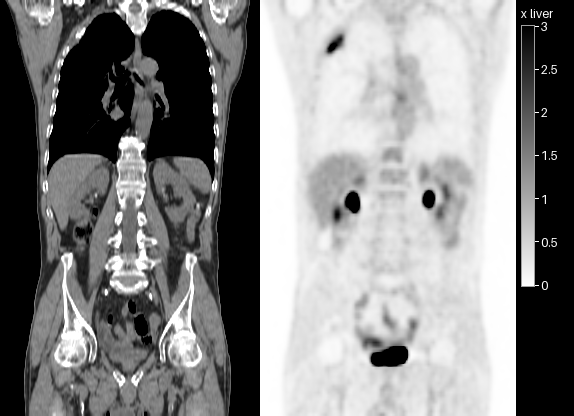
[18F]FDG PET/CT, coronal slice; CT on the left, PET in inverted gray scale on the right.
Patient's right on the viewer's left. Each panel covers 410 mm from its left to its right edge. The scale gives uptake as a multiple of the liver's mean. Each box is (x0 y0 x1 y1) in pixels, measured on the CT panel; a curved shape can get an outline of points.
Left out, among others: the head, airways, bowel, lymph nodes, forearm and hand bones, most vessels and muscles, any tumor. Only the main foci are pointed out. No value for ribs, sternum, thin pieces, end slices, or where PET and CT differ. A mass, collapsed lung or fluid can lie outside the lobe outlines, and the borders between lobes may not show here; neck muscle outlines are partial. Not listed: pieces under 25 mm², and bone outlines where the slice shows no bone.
The plane lies in the middle of the trunk.
[{"structure": "bladder", "location": "(109 344 146 362)", "uptake": "peak above the display maximum of 3 x liver"}, {"structure": "left kidney", "location": "(153 166 195 221)"}, {"structure": "right kidney", "location": "(69 169 108 218)", "uptake": "about 1.4 x liver"}, {"structure": "liver", "location": "(49 153 102 230)", "uptake": "here 1.0 times the whole liver's mean"}, {"structure": "lower lobe of the left lung", "location": "(147 91 213 174)", "uptake": "about 0.2 x liver"}, {"structure": "lower lobe of the right lung", "location": "(47 84 133 171)", "uptake": "about 0.2 x liver"}, {"structure": "middle lobe of the right lung", "location": "(56 91 96 108)"}, {"structure": "upper lobe of the left lung", "location": "(141 13 212 96)", "uptake": "about 0.2 x liver"}, {"structure": "upper lobe of the right lung", "location": "(59 13 133 96)", "uptake": "about 0.2 x liver"}, {"structure": "spleen", "location": "(174 156 210 193) and (156 160 166 165)", "uptake": "about 0.9 x liver"}, {"structure": "aorta", "location": "(134 100 152 140) and (141 56 158 74)", "uptake": "about 0.9 x liver"}, {"structure": "left iliac vein", "location": "(151 288 157 302)"}, {"structure": "pulmonary artery", "location": "(151 81 165 99)"}, {"structure": "left gluteus medius", "location": "(194 266 221 346)", "uptake": "about 0.4 x liver"}, {"structure": "right gluteus medius", "location": "(30 266 62 352)", "uptake": "about 0.3 x liver"}, {"structure": "left gluteus minimus", "location": "outline 193,300 196,300 199,321 207,338 209,349 205,349 204,344 194,331 191,318 191,303", "uptake": "about 0.4 x liver"}, {"structure": "right gluteus minimus", "location": "(46 297 64 349)", "uptake": "about 0.3 x liver"}, {"structure": "left iliopsoas muscle", "location": "(164 272 188 315) and (186 372 196 387)", "uptake": "about 0.5 x liver"}, {"structure": "left psoas muscle", "location": "(146 188 166 252) and (160 269 163 277)"}, {"structure": "right psoas muscle", "location": "(89 185 114 277)", "uptake": "about 0.3 x liver"}, {"structure": "right iliopsoas muscle", "location": "(67 269 92 321) and (59 372 71 384)", "uptake": "about 0.3 x liver"}, {"structure": "left iliac bone and acetabulum", "location": "outline 186,253 194,253 196,256 196,262 193,266 193,296 190,303 190,327 194,337 193,340 189,340 188,337 180,337 171,346 165,346 165,359 162,362 159,359 159,341 168,322 188,293 191,281 186,268", "uptake": "about 0.3 x liver"}, {"structure": "left pubis", "location": "(131 372 142 387)"}, {"structure": "right iliac bone and acetabulum", "location": "outline 63,253 71,253 71,265 66,278 66,287 77,312 93,332 98,353 95,359 89,359 89,350 84,349 76,340 63,340 62,337 63,328 65,327 65,307 62,290 64,274 64,266 62,265", "uptake": "about 0.3 x liver"}, {"structure": "right pubis", "location": "(113 372 124 387)"}, {"structure": "sacrum", "location": "(111 282 146 293)"}, {"structure": "right clavicle", "location": "(73 0 83 5)"}, {"structure": "left femur", "location": "(168 338 201 368)", "uptake": "about 0.2 x liver"}, {"structure": "right femur", "location": "(54 338 86 365)", "uptake": "about 0.1 x liver"}, {"structure": "left humerus", "location": "(212 0 237 12)", "uptake": "about 0.2 x liver"}, {"structure": "right humerus", "location": "(25 0 53 18)", "uptake": "about 0.1 x liver"}, {"structure": "left scapula", "location": "(208 0 227 24) and (191 0 201 5)", "uptake": "about 0.3 x liver"}, {"structure": "right scapula", "location": "(39 9 53 24) and (63 0 71 5)"}, {"structure": "vertebrae (parts of 10 levels)", "location": "(108 0 111 5) and (118 0 131 5) and (137 0 146 5) and outline 153,0 159,0 159,2 153,5 152,8 146,9 146,24 144,27 141,27 140,24 137,27 130,27 126,21 126,13 123,12 120,6 127,6 127,12 136,16 137,13 141,12 142,6 152,3 and (134 28 143 33) and (124 138 136 143) and (118 144 144 162) and (117 166 145 187) and (117 188 144 209) and (114 213 121 224) and (137 213 146 224) and (109 231 121 246) and (137 231 156 246) and (106 250 154 274)", "uptake": "about 0.9 x liver"}, {"structure": "right ribs", "location": "(115 9 121 12) and (76 28 84 37) and (63 47 68 55) and (58 59 62 68) and (55 75 59 80) and (52 91 57 99) and (50 106 55 115) and (46 125 51 137) and (45 150 48 165) and (43 181 47 190) and (46 210 51 218)"}, {"structure": "left ribs", "location": "outline 161,0 166,0 167,3 172,3 173,6 182,6 190,18 188,18 187,15 181,15 180,12 175,12 174,8 159,8 and (200 31 204 40) and (207 50 211 55) and (209 66 214 74) and (211 84 215 93) and (213 103 217 115) and (213 125 218 137) and (213 147 217 162) and (213 178 216 190) and (206 206 210 215)"}]
On PET there is increased uptake at (106 338 119 346) and (111 347 147 365), in or next to the bladder (brightest of these: peak above the display maximum of 3 x liver). Increased uptake in or close to the left kidney lies at (162 191 174 209) and (185 188 187 196); highest among them: peak above the display maximum of 3 x liver. On PET there is increased uptake at (73 206 80 221) and (84 191 99 212), in or next to the right kidney (brightest of these: peak above the display maximum of 3 x liver).
A focus of increased uptake lies in the chest, right of the midline, next to the upper lobe of the right lung and a right rib, at (67 34 83 52); peak above the display maximum of 3 x liver.